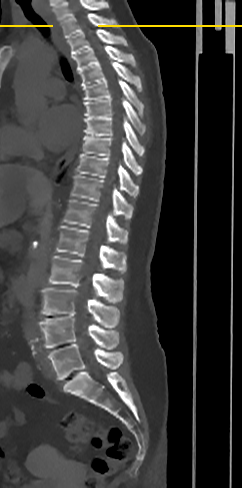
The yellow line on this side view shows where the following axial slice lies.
The line crosses the T2 vertebral body.
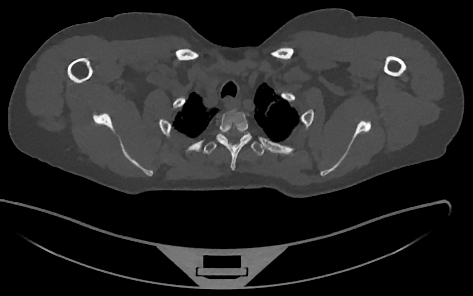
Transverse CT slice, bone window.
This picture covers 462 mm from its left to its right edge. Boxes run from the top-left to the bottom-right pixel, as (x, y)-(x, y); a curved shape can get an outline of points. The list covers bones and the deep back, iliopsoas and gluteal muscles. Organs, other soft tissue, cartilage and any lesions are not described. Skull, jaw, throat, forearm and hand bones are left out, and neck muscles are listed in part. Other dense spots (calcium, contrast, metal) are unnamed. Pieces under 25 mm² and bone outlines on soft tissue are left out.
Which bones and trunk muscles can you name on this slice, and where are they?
On this slice:
T2 vertebra: (220, 110)-(248, 132) and (217, 137)-(251, 169)
Part of T3: (250, 142)-(263, 155) and (204, 142)-(216, 153) and (217, 134)-(226, 139) and (241, 134)-(249, 139)
Left 1st rib: (281, 93)-(294, 99)
Left 2nd rib: (301, 110)-(313, 127)
Left 3rd rib: (256, 136)-(297, 153)
Right 1st rib: (174, 96)-(185, 107)
Right 2nd rib: (158, 118)-(171, 136)
Right 3rd rib: (183, 140)-(205, 152)
Left clavicle: (270, 47)-(293, 58)
Right clavicle: (176, 49)-(200, 60)
Left humerus: (385, 55)-(407, 75)
Right humerus: (67, 58)-(92, 83)
Left scapula: outline (360, 121) (370, 122) (369, 132) (360, 134) (353, 141) (343, 161) (332, 172) (324, 175) (322, 171) (333, 167) (347, 152)
Right scapula: outline (99, 113) (108, 113) (124, 150) (141, 167) (151, 170) (149, 175) (124, 157) (118, 138) (111, 130) (95, 123) (93, 115)
Left deep back muscles: (238, 148)-(266, 167)
Right deep back muscles: (200, 147)-(229, 169)